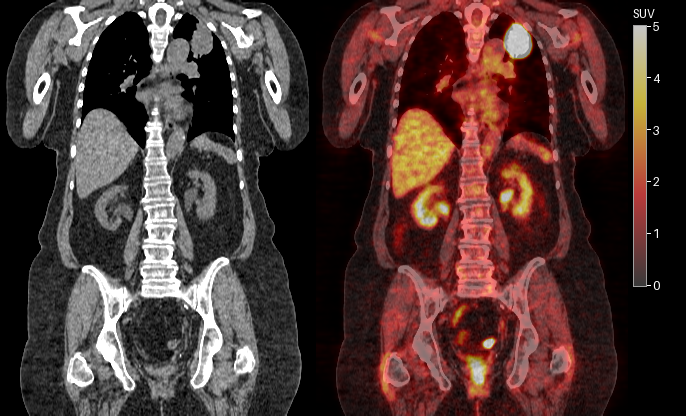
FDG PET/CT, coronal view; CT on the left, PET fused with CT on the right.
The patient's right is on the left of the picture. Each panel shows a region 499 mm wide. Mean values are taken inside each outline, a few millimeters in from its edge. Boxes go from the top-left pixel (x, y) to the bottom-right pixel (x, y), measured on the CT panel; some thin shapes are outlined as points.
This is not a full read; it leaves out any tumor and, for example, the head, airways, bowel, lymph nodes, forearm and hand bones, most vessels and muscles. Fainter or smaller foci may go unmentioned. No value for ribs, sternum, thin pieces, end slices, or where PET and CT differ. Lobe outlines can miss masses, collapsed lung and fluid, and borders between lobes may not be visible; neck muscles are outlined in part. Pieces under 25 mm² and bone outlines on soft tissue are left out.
The plane lies in the middle of the trunk.
On this slice:
- Right adrenal gland: (129, 159) to (132, 164)
- Left kidney: (188, 169) to (215, 218); SUVmean about 3.5, above the liver
- Right kidney: (94, 186) to (126, 229); SUVmean about 3.5, above the liver
- Liver: (75, 109) to (138, 198); SUVmean about 3.0
- Left lower lobe: (182, 82) to (234, 140); SUVmean about 0.6, well below the liver
- Right lower lobe: (82, 81) to (146, 147); SUVmean about 0.6, well below the liver
- Right middle lobe: (97, 82) to (116, 85)
- Left upper lobe: (185, 37) to (229, 87) and (174, 15) to (195, 36) and (188, 52) to (191, 61); SUVmean about 0.5, well below the liver
- Right upper lobe: (84, 13) to (150, 87); SUVmean about 0.6, well below the liver
- Spleen: (191, 135) to (235, 162); SUVmean about 1.9, below the liver
- Left atrium: (143, 88) to (179, 113)
- Aorta: (167, 39) to (189, 72) and (165, 129) to (184, 158); SUVmean about 2.1, below the liver
- Pulmonary artery: (179, 62) to (195, 74); SUVmean about 2.4, below the liver
- Left deep back muscles: (169, 0) to (175, 3)
- Right deep back muscles: (144, 0) to (152, 3)
- Left gluteus maximus: (235, 384) to (249, 404) and (249, 326) to (250, 334); SUVmean about 1.0
- Left gluteus medius: (214, 266) to (250, 344); SUVmean about 1.0
- Right gluteus medius: (66, 274) to (96, 353); SUVmean about 1.2
- Right gluteus minimus: outline (97, 328) (98, 331) (95, 340) (93, 341) (92, 348) (88, 349) (87, 351) (83, 351) (82, 353) (80, 350) (83, 350) (88, 346) and (99, 317) to (101, 323)
- Left psoas: (175, 202) to (191, 259); SUVmean about 1.2
- Left iliacus: (199, 274) to (203, 278)
- Right psoas: (126, 208) to (142, 269); SUVmean about 0.9
- Right iliacus: (110, 279) to (114, 282)
- Left ilium, acetabulum and ischium: outline (219, 257) (228, 259) (228, 263) (223, 265) (213, 277) (210, 301) (213, 321) (221, 334) (221, 342) (211, 358) (211, 370) (208, 378) (201, 387) (194, 389) (190, 380) (197, 370) (200, 339) (204, 331) (204, 319) (196, 310) (195, 294) (197, 285) (204, 280) (214, 260); SUVmean about 0.9
- Right ilium, acetabulum and ischium: outline (87, 264) (93, 266) (112, 289) (121, 289) (121, 306) (123, 310) (115, 320) (114, 329) (120, 345) (121, 355) (123, 356) (123, 366) (134, 382) (134, 387) (130, 391) (124, 389) (124, 384) (116, 376) (115, 369) (96, 346) (97, 337) (104, 325) (104, 300) (94, 277) (82, 271) (82, 266); SUVmean about 0.8
- Sacrum: (141, 283) to (195, 306) and (124, 292) to (130, 306); SUVmean about 1.6
- Left femur: (234, 347) to (254, 372); SUVmean about 0.7
- Right femur: (67, 352) to (92, 387); SUVmean about 0.8
- Left humerus: (265, 71) to (280, 104); SUVmean about 0.7
- Right humerus: (34, 73) to (49, 104); SUVmean about 0.8
- Left scapula: (224, 24) to (252, 48) and (243, 9) to (259, 18); SUVmean about 0.7
- Right scapula: outline (74, 6) (82, 7) (82, 10) (78, 13) (82, 22) (96, 21) (101, 17) (100, 20) (88, 25) (82, 32) (79, 44) (69, 44) (69, 39) (76, 35) (77, 26) (71, 15) (65, 12) (65, 9) (66, 7); SUVmean about 1.0
- Vertebrae (parts of 15 levels): (157, 0) to (163, 1) and (140, 0) to (143, 5) and (176, 2) to (182, 5) and (149, 4) to (172, 12) and (148, 11) to (172, 29) and (151, 30) to (168, 44) and (152, 43) to (165, 57) and (155, 58) to (159, 61) and (152, 112) to (156, 115) and (148, 122) to (159, 125) and (145, 127) to (161, 141) and (145, 144) to (164, 158) and (144, 161) to (168, 179) and (141, 182) to (172, 201) and (144, 202) to (176, 222) and (146, 225) to (174, 243) and (143, 245) to (173, 263) and (140, 266) to (177, 282); SUVmean about 1.8
- Right ribs: (139, 11) to (145, 16) and (105, 17) to (114, 23) and (93, 37) to (97, 44) and (86, 52) to (91, 61) and (82, 67) to (86, 76) and (79, 84) to (82, 91) and (77, 101) to (81, 108) and (76, 120) to (79, 126) and (71, 146) to (75, 156) and (69, 182) to (72, 188)
- Left ribs: (174, 13) to (180, 18) and (207, 24) to (215, 31) and (221, 41) to (225, 48) and (227, 56) to (231, 65) and (230, 73) to (234, 80) and (232, 90) to (236, 96) and (232, 107) to (236, 113) and (233, 126) to (236, 134) and (237, 150) to (241, 160) and (240, 180) to (243, 188)
On PET there is increased uptake at (185, 193) to (194, 200) and (203, 208) to (204, 211), in or next to the left kidney (highest among them: peak over SUV 5, where the scale ends). Increased uptake in or close to the right kidney lies at (101, 202) to (107, 216), (106, 217) to (117, 222) and (124, 204) to (131, 211); highest among them: peak over SUV 5, where the scale ends.
Focal uptake in the left lung field, in or next to the left upper lobe, at (188, 24) to (215, 57): peak over SUV 5, where the scale ends.
There is increased uptake at (155, 362) to (166, 383) and (168, 339) to (176, 348) (highest among them: peak over SUV 5, where the scale ends).